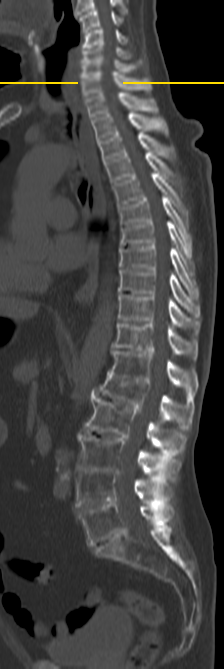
Sagittal CT along the spine; the yellow line, broken over the vertebra, marks the level of the next picture.
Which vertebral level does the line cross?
The line runs through the body of C7.
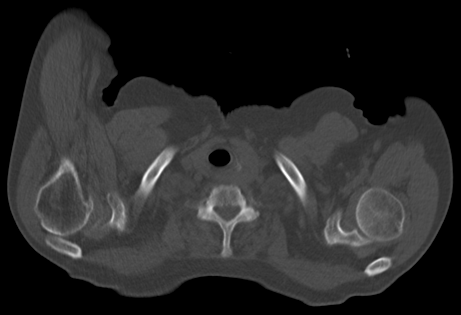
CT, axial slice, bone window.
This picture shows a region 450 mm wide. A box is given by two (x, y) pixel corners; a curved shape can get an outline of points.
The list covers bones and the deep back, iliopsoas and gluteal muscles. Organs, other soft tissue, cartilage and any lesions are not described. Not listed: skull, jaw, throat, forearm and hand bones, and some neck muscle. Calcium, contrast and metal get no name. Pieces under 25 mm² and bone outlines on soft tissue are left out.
Labeled structures:
C7 vertebra: outline (222, 185) (238, 186) (246, 206) (251, 198) (261, 203) (251, 206) (258, 216) (240, 220) (231, 229) (228, 240) (231, 253) (228, 256) (222, 256) (223, 229) (219, 223) (203, 219) (198, 208) (185, 205) (188, 200) (191, 203) (204, 200) (202, 204) (205, 205) (212, 189)
Left clavicle: outline (276, 152) (286, 156) (300, 173) (309, 200) (306, 206) (278, 165)
Right clavicle: outline (167, 147) (176, 150) (142, 202) (136, 195) (143, 177) (151, 163)
Left humerus: (355, 187)-(405, 242)
Right humerus: (34, 156)-(93, 236)
Left scapula: (323, 212)-(372, 247) and (365, 257)-(392, 276)
Right scapula: (84, 194)-(129, 235) and (46, 236)-(81, 258)
Left deep back muscles (part): (235, 225)-(265, 254)
Right deep back muscles (part): (186, 223)-(219, 251)